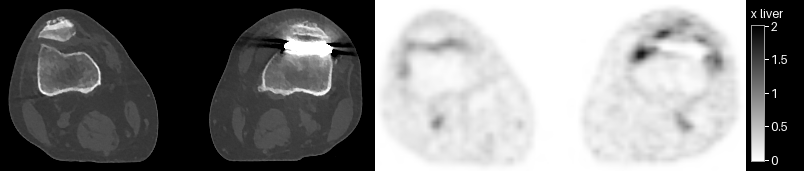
FDG PET/CT, axial slice (bone window); CT on the left, PET in inverted gray scale on the right.
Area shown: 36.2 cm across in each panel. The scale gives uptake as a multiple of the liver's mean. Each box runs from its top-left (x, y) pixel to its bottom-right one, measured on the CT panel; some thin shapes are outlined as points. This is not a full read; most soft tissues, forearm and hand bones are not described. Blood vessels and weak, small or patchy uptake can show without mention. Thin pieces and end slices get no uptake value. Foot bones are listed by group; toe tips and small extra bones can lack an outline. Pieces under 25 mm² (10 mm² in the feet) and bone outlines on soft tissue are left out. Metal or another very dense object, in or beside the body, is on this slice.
Thighs.
On this slice:
- Left femur: (258, 33) to (334, 96); mean uptake 0.1 times the liver's away from the focus
- Right femur: (37, 42) to (101, 95); mean uptake 0.1 times the liver's
- Left patella: (281, 19) to (329, 36)
- Right patella: (37, 16) to (75, 41); mean uptake 0.2 times the liver's
Focal uptake in the left thigh, next to the left femur, at (257, 45) to (281, 62): peak uptake 1.9 times the liver's mean. A focus of increased uptake lies at the edge of the left patella, at (278, 27) to (299, 38); peak uptake 1.6 times the liver's mean. There is a focus of increased uptake in the left thigh, next to the left femur (peak uptake 1.3 times the liver's mean), at (332, 52) to (347, 68). Focal uptake in the left femur, at (321, 36) to (331, 42): peak uptake 1.1 times the liver's mean. A focus of increased uptake lies in the left patella, at (304, 20) to (314, 25); peak uptake 0.9 times the liver's mean. A focus of increased uptake lies in the right thigh, next to the right patella, at (66, 40) to (79, 45); peak uptake 0.9 times the liver's mean. A blood vessel, other physiologic uptake, inflammation or a lesion can look like this.